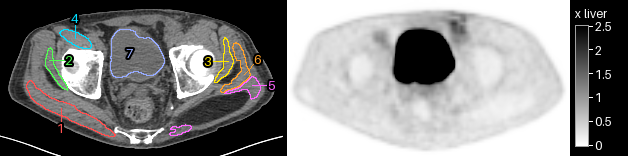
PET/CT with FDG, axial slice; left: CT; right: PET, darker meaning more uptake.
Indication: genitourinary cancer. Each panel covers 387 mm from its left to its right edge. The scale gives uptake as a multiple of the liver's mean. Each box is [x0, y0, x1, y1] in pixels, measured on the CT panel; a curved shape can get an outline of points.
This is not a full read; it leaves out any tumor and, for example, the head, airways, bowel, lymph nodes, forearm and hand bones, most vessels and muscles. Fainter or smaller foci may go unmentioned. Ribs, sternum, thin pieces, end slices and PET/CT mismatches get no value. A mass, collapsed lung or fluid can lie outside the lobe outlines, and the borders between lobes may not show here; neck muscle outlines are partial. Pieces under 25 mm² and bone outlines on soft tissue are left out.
The slice passes through the pelvis.
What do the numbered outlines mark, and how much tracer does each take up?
1: right gluteus maximus, mean uptake 0.3 times the liver's
2: right gluteus minimus, mean uptake 0.4 times the liver's
3: left gluteus minimus, mean uptake 0.4 times the liver's
4: right iliopsoas, mean uptake 0.4 times the liver's
5: left gluteus maximus, mean uptake 0.3 times the liver's
6: left gluteus medius, mean uptake 0.4 times the liver's
7: urinary bladder, peak above 2.5 times the liver's mean, the top of the scale
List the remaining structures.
Left external iliac or femoral artery: [176, 32, 182, 39]
Right external iliac or femoral artery: [88, 34, 96, 41]
Left external iliac or femoral vein: [167, 36, 176, 47]
Right external iliac or femoral vein: [94, 38, 104, 49]
Right gluteus medius: outline 36,41 42,46 40,67 46,80 74,101 52,97 37,87 32,80 30,57 32,45; mean uptake 0.4 times the liver's
Left iliopsoas: [181, 23, 210, 44]; mean uptake 0.4 times the liver's
Left ilium and acetabulum: [170, 45, 213, 98]; mean uptake 0.4 times the liver's
Right ilium and acetabulum: [61, 48, 102, 98]; mean uptake 0.4 times the liver's
Sacrum: [114, 127, 164, 143]; mean uptake 0.3 times the liver's
Left femur: [188, 48, 214, 76]; mean uptake 0.2 times the liver's